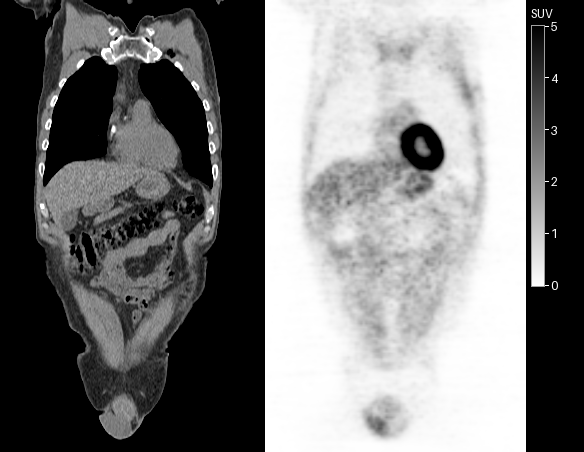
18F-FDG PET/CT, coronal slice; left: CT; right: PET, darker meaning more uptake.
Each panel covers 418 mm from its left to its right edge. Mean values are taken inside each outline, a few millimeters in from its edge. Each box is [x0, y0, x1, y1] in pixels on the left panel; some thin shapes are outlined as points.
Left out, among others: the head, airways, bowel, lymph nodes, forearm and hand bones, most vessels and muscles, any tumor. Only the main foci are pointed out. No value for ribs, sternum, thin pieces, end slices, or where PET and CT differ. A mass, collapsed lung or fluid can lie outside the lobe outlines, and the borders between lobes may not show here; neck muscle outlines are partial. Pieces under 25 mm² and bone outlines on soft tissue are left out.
The plane lies in the front part of the trunk.
Outlined structures:
- Gallbladder: [60, 208, 76, 228]; mean SUV 1.4
- Liver: [45, 161, 153, 226]; mean SUV 2.0
- Lower lobe of the left lung: [206, 180, 211, 185]
- Lower lobe of the right lung: [43, 171, 54, 183]
- Middle lobe of the right lung: [45, 113, 108, 172]; mean SUV 0.4
- Upper lobe of the left lung: [138, 60, 211, 181]; mean SUV 0.4
- Upper lobe of the right lung: [53, 58, 115, 117]; mean SUV 0.4
- Stomach with its contents: [135, 171, 169, 198] and [85, 199, 113, 213]; mean SUV 2.4
- Heart muscle: outline 151,122 162,124 169,129 180,148 178,160 174,168 170,170 158,170 149,166 140,153 139,133 143,126; above the display maximum of SUV 5
- Right atrium: [105, 109, 118, 149]; mean SUV 1.0
- Left ventricle: [148, 129, 174, 164]; above the display maximum of SUV 5
- Right ventricle: [116, 105, 152, 164]; mean SUV 1.8
- Pulmonary artery: [135, 99, 148, 108]
- Left clavicle: [148, 30, 153, 35]
- Right clavicle: [109, 26, 115, 35]
- Sternum: [110, 36, 151, 61]
- Right ribs: [77, 60, 83, 68] and [60, 79, 65, 87] and [51, 96, 56, 106] and [45, 120, 50, 128] and [43, 141, 47, 149] and [39, 163, 44, 175]
- Left ribs: [174, 62, 181, 70] and [191, 83, 197, 89] and [202, 101, 208, 110] and [207, 122, 211, 134] and [209, 143, 214, 153] and [212, 165, 216, 179] and [210, 206, 212, 211]